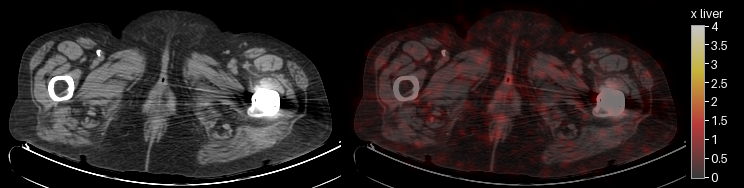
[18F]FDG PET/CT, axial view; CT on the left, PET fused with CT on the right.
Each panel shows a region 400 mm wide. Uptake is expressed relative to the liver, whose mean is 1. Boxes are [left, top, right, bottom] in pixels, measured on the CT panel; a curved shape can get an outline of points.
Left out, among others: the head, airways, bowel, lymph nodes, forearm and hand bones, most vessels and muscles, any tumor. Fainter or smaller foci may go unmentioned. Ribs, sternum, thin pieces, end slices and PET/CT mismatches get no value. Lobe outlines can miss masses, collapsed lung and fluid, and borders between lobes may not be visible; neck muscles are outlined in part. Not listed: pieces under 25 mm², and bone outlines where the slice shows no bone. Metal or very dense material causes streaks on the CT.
Level of the upper thighs, below the pelvic bones.
| Structure | Location | Uptake |
|---|---|---|
| left gluteus maximus | [200, 126, 284, 163] | mean uptake 0.2 times the liver's |
| right gluteus maximus | [43, 110, 88, 143] | mean uptake 0.2 times the liver's |
| left femur | [248, 89, 278, 117] | mean uptake 0.1 times the liver's |
| right femur | [48, 75, 73, 101] | mean uptake 0.2 times the liver's |